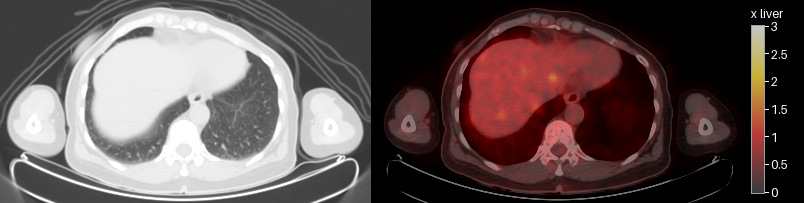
FDG PET/CT, transverse slice (lung window); CT on the left, PET fused with CT on the right.
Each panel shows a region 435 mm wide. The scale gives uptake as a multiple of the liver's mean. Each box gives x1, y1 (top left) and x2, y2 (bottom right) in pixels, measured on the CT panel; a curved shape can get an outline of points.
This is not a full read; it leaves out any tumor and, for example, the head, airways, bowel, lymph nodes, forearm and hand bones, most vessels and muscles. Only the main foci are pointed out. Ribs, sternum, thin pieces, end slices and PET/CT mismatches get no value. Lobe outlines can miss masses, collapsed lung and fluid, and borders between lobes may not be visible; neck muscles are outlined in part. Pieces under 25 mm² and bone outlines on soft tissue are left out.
Level of the lung bases and upper abdomen.
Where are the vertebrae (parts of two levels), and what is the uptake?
At x1=165 y1=120 x2=202 y2=165 and x1=181 y1=165 x2=186 y2=175; mean uptake 0.8 times the liver's.
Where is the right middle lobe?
Outline 138,27 152,27 154,30 151,36 121,40 111,47 112,42.
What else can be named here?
Right deep back muscles: x1=136 y1=163 x2=179 y2=180; mean uptake 0.3 times the liver's
Right ribs: x1=114 y1=31 x2=119 y2=37 and x1=85 y1=60 x2=92 y2=74 and x1=82 y1=85 x2=86 y2=97 and x1=80 y1=108 x2=83 y2=122 and x1=85 y1=134 x2=94 y2=149 and x1=155 y1=147 x2=168 y2=161 and x1=110 y1=162 x2=124 y2=170
Left deep back muscles: x1=188 y1=162 x2=233 y2=179; mean uptake 0.2 times the liver's
Right lower lobe: outline 102,54 92,73 92,114 96,125 106,135 115,138 136,135 145,130 165,106 183,96 188,100 186,111 169,124 160,153 150,161 134,164 115,161 98,149 88,134 84,118 88,74; mean uptake 0.5 times the liver's
Left ventricle: x1=224 y1=52 x2=240 y2=72
Left upper lobe: x1=246 y1=51 x2=261 y2=63
Aorta: x1=189 y1=104 x2=209 y2=123; mean uptake 0.6 times the liver's
Inferior vena cava: x1=162 y1=82 x2=186 y2=98; mean uptake 0.7 times the liver's
Right humerus: x1=27 y1=115 x2=40 y2=132
Right ventricle: x1=188 y1=40 x2=228 y2=70; mean uptake 0.7 times the liver's
Liver: x1=95 y1=40 x2=190 y2=129; here 0.9 times the whole liver's mean
Left ribs: x1=236 y1=39 x2=241 y2=44 and x1=262 y1=56 x2=273 y2=67 and x1=275 y1=76 x2=280 y2=88 and x1=279 y1=100 x2=283 y2=112 and x1=275 y1=123 x2=280 y2=136 and x1=199 y1=146 x2=216 y2=159 and x1=248 y1=154 x2=261 y2=163
Left humerus: x1=324 y1=118 x2=337 y2=135
Myocardium: x1=210 y1=47 x2=245 y2=85
Left lower lobe: x1=201 y1=60 x2=278 y2=161; mean uptake 0.3 times the liver's